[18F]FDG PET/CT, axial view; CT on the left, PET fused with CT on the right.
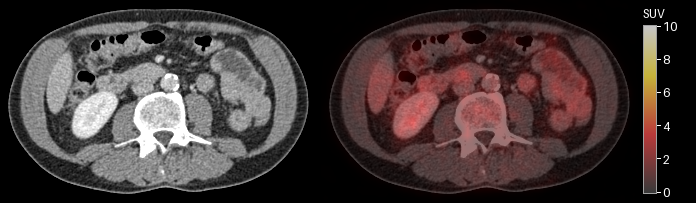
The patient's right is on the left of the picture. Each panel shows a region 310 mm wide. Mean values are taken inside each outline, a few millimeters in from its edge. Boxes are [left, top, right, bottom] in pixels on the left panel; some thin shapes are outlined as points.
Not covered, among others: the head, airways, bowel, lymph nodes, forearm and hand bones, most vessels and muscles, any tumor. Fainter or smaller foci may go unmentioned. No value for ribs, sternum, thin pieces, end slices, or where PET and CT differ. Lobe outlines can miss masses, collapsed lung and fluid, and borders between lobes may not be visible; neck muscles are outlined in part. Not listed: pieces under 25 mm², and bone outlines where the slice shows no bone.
Abdomen.
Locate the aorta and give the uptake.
At [160, 74, 179, 90]; mean SUV 1.5.
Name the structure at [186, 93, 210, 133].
Left psoas muscle, mean SUV 0.9.
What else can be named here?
IVC: [132, 82, 153, 95]
Liver: [46, 51, 73, 112]; mean SUV 1.8
Right psoas muscle: [112, 104, 134, 140]; mean SUV 0.9
Left paraspinal muscles: [167, 145, 228, 181]; mean SUV 0.8
Right paraspinal muscles: [95, 148, 159, 183]; mean SUV 0.7
Pancreas: [131, 67, 139, 72]
Vertebra: [129, 93, 209, 157]; mean SUV 1.8
Right kidney: [72, 91, 117, 138]; mean SUV 2.4